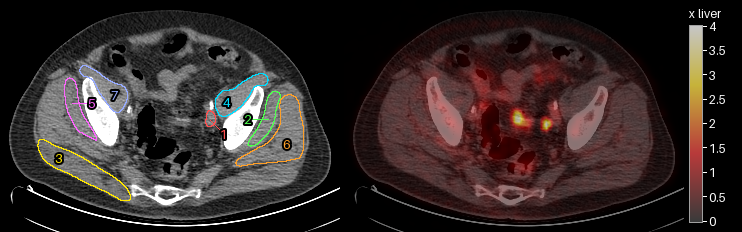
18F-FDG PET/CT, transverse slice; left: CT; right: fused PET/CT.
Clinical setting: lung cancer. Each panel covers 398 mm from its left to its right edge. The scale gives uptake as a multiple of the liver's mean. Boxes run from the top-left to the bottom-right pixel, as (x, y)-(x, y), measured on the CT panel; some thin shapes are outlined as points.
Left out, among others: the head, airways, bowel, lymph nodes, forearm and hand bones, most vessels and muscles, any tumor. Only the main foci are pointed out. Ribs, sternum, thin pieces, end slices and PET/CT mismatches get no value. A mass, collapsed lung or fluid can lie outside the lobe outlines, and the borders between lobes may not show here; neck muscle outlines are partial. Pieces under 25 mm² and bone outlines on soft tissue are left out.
The slice passes through the pelvis.
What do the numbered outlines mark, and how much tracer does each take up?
1: left iliac vein
2: left gluteus minimus, mean uptake 0.3 times the liver's
3: right gluteus maximus, mean uptake 0.3 times the liver's
4: left iliopsoas, mean uptake 0.2 times the liver's
5: right gluteus minimus, mean uptake 0.4 times the liver's
6: left gluteus medius, mean uptake 0.3 times the liver's
7: right iliopsoas, mean uptake 0.4 times the liver's
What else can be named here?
Left iliac artery: (206, 102)-(213, 110)
Right iliac artery: (125, 107)-(131, 119)
Right iliac vein: (129, 113)-(134, 118)
Left gluteus maximus: (203, 159)-(299, 201); mean uptake 0.3 times the liver's
Right gluteus medius: (37, 82)-(77, 145); mean uptake 0.3 times the liver's
Left ilium: (223, 86)-(263, 149); mean uptake 0.5 times the liver's
Right ilium: (82, 77)-(117, 144); mean uptake 0.7 times the liver's
Sacrum: (131, 185)-(199, 204); mean uptake 0.4 times the liver's
Further areas of uptake in the abdomen or pelvis: (169, 111)-(180, 125) and (199, 119)-(206, 129); highest among them: peak uptake 3.9 times the liver's mean.